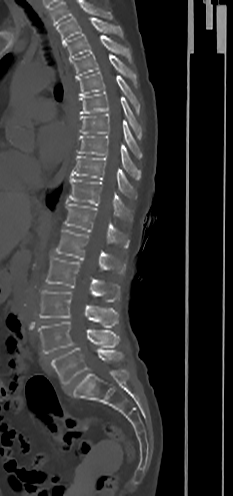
CT, curved sagittal reformat along the spine, bone window.
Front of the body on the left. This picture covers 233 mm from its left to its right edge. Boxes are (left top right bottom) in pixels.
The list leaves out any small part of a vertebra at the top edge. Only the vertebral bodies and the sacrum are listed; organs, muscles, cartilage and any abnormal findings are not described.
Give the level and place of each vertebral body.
Vertebral levels from the top down:
T2: (51 2 68 17)
T3: (58 18 79 37)
T4: (67 34 89 54)
T5: (75 52 96 73)
T6: (79 72 102 91)
T7: (83 92 108 111)
T8: (83 114 109 131)
T9: (81 134 108 153)
T10: (76 154 105 177)
T11: (71 178 100 201)
T12: (67 202 96 228)
L1: (57 228 88 256)
L2: (48 257 78 285)
L3: (42 292 71 315)
L4: (41 322 71 351)
L5: (53 348 85 381)
Sacrum and coccyx: (72 370 147 483)